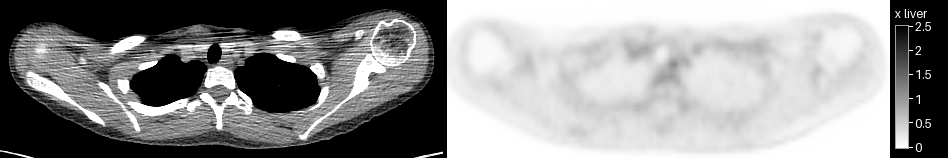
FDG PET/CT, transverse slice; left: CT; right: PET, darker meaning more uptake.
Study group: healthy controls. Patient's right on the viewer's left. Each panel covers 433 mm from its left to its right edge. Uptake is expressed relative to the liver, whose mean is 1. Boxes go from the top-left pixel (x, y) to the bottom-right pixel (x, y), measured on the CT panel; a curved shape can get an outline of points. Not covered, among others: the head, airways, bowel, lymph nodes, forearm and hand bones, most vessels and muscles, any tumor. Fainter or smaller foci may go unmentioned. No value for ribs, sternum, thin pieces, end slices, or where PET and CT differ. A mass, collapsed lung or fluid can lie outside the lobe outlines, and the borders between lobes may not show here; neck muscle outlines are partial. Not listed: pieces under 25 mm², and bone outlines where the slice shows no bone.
Lower neck and top of the chest.
Anatomy and uptake:
Left upper lobe: (235, 54) to (316, 111); mean uptake 0.2 times the liver's
Right upper lobe: (133, 55) to (204, 103); mean uptake 0.2 times the liver's
Left deep back muscles: (224, 109) to (251, 129); mean uptake 0.4 times the liver's
Right deep back muscles: (184, 106) to (214, 128); mean uptake 0.4 times the liver's
Left clavicle: (273, 31) to (300, 40)
Right clavicle: (107, 36) to (144, 54)
Left humerus: (370, 19) to (415, 66); mean uptake 0.1 times the liver's
Right humerus: (32, 40) to (52, 62)
Left scapula: outline (369, 52) (385, 66) (385, 70) (370, 73) (365, 89) (344, 102) (302, 138) (301, 135) (314, 122) (350, 93) (355, 69) and (356, 32) to (362, 38); mean uptake 0.4 times the liver's
Right scapula: outline (33, 60) (39, 63) (51, 60) (44, 76) (103, 123) (93, 120) (76, 105) (35, 87) (28, 76) and (63, 57) to (88, 70) and (128, 111) to (138, 130) and (100, 84) to (115, 98); mean uptake 0.4 times the liver's
Vertebrae (parts of two levels): (204, 67) to (234, 88) and (203, 93) to (213, 100) and (226, 93) to (251, 114) and (201, 95) to (223, 128) and (187, 101) to (200, 111); mean uptake 0.8 times the liver's
Right ribs: (140, 61) to (156, 69) and (118, 79) to (128, 92) and (129, 99) to (188, 114)
Left ribs: (277, 55) to (294, 61) and (311, 64) to (323, 77) and (312, 87) to (326, 108) and (237, 90) to (251, 106)